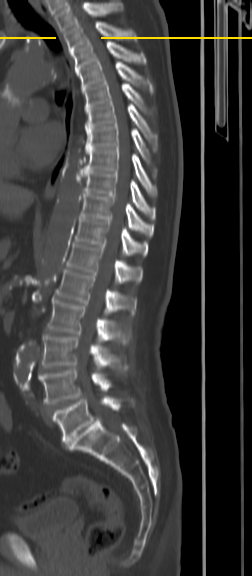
The yellow line on this side view shows where the following axial slice lies.
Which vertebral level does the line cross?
The line crosses the T2 vertebral body.
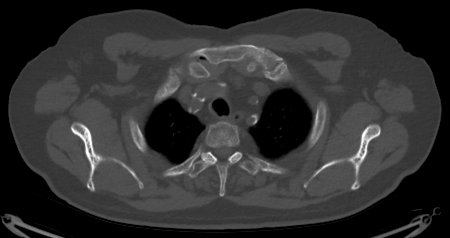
Axial CT, bone window.
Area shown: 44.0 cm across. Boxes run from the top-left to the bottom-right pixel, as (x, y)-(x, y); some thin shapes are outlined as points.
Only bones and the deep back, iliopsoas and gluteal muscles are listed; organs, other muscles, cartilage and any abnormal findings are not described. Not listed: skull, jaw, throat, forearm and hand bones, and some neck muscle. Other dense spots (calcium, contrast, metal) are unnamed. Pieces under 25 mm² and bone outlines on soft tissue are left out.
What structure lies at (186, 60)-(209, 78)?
Right clavicle.
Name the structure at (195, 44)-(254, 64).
Sternum.
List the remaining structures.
Right 1st rib: (154, 77)-(180, 103)
Left deep back muscles: (228, 168)-(261, 193)
Left clavicle: (246, 62)-(257, 71)
Part of T3: (189, 152)-(215, 176) and (241, 161)-(257, 174) and (230, 152)-(240, 158)
Left 1st rib: (266, 55)-(292, 83)
Right 3rd rib: (165, 149)-(202, 175)
Left 3rd rib: (252, 158)-(283, 172)
Left scapula: outline (370, 123) (377, 124) (380, 133) (368, 144) (356, 188) (352, 188) (354, 169) (347, 162) (324, 168) (307, 183) (327, 162) (353, 153) (363, 129)
Right deep back muscles: (184, 168)-(217, 194)
Right scapula: outline (77, 121) (90, 130) (94, 148) (127, 165) (141, 186) (114, 161) (101, 162) (92, 176) (94, 188) (87, 186) (89, 164) (84, 144) (71, 130)
Right 2nd rib: (130, 122)-(146, 152)
T2 vertebra: (206, 122)-(239, 146) and outline (240, 156) (227, 169) (224, 192) (223, 195) (220, 195) (218, 170) (216, 164) (211, 162) (215, 161) (216, 164) (223, 165) (229, 159)
Left 2nd rib: (307, 104)-(324, 149)